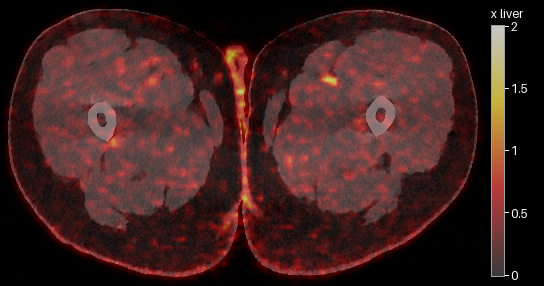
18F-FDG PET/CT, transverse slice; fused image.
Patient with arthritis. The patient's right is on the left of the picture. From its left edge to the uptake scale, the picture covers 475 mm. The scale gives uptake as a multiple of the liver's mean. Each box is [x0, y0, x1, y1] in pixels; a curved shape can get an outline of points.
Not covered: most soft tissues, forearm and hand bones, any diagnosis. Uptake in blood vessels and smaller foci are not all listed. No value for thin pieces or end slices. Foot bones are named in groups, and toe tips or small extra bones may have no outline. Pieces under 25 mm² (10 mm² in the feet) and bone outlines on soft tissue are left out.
Thighs.
The left femur is at [366, 95, 395, 135], mean uptake 0.2 times the liver's. The right femur is at [87, 99, 116, 140], mean uptake 0.2 times the liver's.
Focal uptake between the thighs, at [224, 49, 245, 95]: peak uptake 1.9 times the liver's mean. A focus of increased uptake lies in the left thigh, at [321, 74, 337, 85]; peak uptake 1.7 times the liver's mean. A focus of increased uptake lies between the thighs, at [241, 190, 254, 207]; peak uptake 1.6 times the liver's mean. There is a focus of increased uptake in the right thigh, next to the right femur (peak uptake 1.1 times the liver's mean), at [109, 138, 117, 146]. A blood vessel, other physiologic uptake, inflammation or a lesion can look like this.